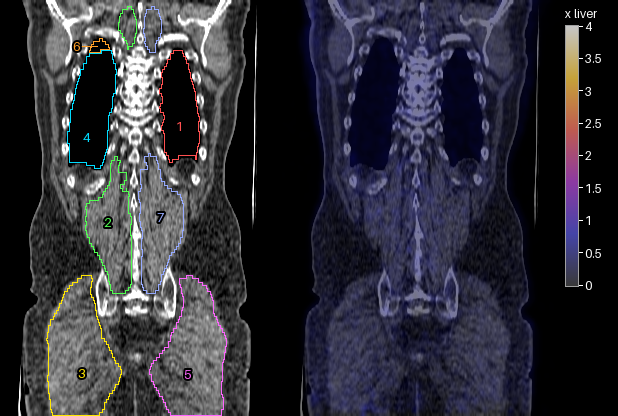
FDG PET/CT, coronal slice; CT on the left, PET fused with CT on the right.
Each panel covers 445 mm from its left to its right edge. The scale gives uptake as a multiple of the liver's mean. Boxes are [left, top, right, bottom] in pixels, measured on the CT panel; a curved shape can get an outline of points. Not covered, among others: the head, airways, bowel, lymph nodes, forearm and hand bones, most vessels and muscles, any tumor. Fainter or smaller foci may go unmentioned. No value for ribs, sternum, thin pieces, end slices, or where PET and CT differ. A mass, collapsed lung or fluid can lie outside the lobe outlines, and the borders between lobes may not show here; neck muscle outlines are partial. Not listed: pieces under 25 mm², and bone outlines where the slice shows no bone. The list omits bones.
The plane lies in the back part of the trunk.
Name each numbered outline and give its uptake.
1: left lower lobe, mean uptake 0.2 times the liver's
2: right deep back muscles, mean uptake 0.2 times the liver's
3: right gluteus maximus, mean uptake 0.2 times the liver's
4: right lower lobe, mean uptake 0.2 times the liver's
5: left gluteus maximus, mean uptake 0.2 times the liver's
6: right upper lobe
7: left deep back muscles, mean uptake 0.2 times the liver's